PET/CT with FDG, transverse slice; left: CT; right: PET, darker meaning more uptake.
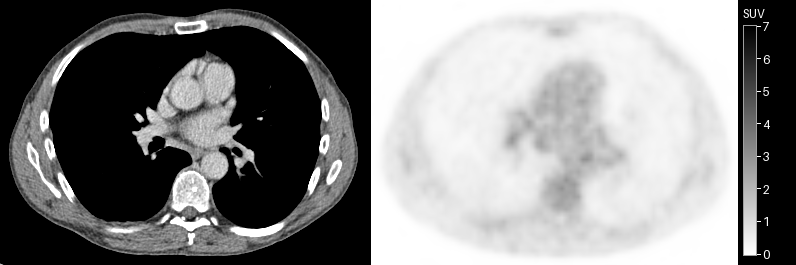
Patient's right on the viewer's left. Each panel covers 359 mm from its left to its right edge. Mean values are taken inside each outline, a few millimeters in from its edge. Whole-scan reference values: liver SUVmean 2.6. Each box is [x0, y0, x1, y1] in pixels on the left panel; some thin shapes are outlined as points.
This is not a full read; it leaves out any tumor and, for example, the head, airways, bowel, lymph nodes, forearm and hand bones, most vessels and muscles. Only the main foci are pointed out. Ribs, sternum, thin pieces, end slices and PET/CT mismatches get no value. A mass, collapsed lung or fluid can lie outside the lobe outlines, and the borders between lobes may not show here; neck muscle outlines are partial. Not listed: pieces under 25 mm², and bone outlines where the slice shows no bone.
The slice passes through the chest.
Lower lobe of the left lung, [212, 137, 319, 227], mean SUV 0.5, well below the liver. Lower lobe of the right lung [55, 140, 190, 221]: mean SUV 0.5, well below the liver. The middle lobe of the right lung is at [49, 79, 156, 150], mean SUV 0.4, well below the liver. The upper lobe of the left lung is at [195, 26, 321, 149], mean SUV 0.4, well below the liver. Upper lobe of the right lung, [54, 33, 204, 102], mean SUV 0.3, well below the liver. The left atrium is at [186, 117, 213, 141]. The aorta is at [169, 77, 202, 109] and [202, 151, 228, 179], mean SUV 2.1, below the liver. Pulmonary trunk [202, 63, 234, 102]: mean SUV 1.7, below the liver. The pulmonary artery is at [145, 127, 162, 139] and [246, 151, 253, 158]. The left paraspinal muscles are at [197, 228, 233, 246], mean SUV 1.0. The right paraspinal muscles are at [145, 227, 185, 246], mean SUV 0.9. Left scapula at [327, 160, 341, 183]. The right scapula is at outline 29,143 38,155 42,175 58,191 59,196 43,181 39,172 29,160 27,152. Sternum at [175, 21, 205, 33]. Vertebrae (parts of two levels) [174, 171, 208, 212] and [171, 217, 208, 230] and [188, 233, 194, 243]: mean SUV 2.4. Right ribs at [52, 48, 77, 84] and [40, 111, 47, 132] and [46, 139, 54, 159] and [58, 174, 73, 203] and [161, 214, 168, 221]. The left ribs are at [276, 34, 307, 62] and [322, 100, 328, 121] and [320, 136, 328, 155] and [308, 168, 318, 195] and [230, 224, 281, 235].